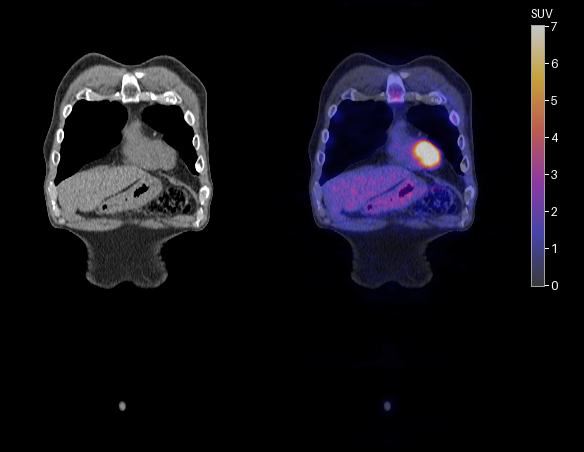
18F-FDG PET/CT, coronal view; left: CT; right: fused PET/CT.
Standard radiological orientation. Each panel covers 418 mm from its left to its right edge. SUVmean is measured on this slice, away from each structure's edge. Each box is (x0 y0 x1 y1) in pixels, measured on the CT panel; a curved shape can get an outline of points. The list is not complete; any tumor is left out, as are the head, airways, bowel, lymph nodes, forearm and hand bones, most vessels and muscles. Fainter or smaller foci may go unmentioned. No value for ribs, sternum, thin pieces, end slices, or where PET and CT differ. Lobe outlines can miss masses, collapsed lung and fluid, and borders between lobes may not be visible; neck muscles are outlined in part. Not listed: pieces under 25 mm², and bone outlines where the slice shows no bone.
The plane lies in the front part of the trunk.
Liver (57 167 150 217): mean SUV 1.9. The lower lobe of the right lung is at (55 174 64 183). The middle lobe of the right lung is at (57 114 126 175), mean SUV 0.3. Upper lobe of the left lung (143 105 197 173): mean SUV 0.3. Upper lobe of the right lung (65 99 125 123): mean SUV 0.5. Stomach with its contents (98 176 161 213): mean SUV 2.2. The heart muscle is at (152 141 176 170), peak above the display maximum of SUV 7. Left ventricle: (162 150 170 164). The right ventricle is at (121 122 159 170), mean SUV 1.7. Sternum: (120 73 139 102). The right ribs are at (76 90 89 100) and (63 105 70 117) and (57 129 62 142) and (52 152 59 164). The left ribs are at (170 92 183 102) and (184 111 193 123) and (193 135 198 149) and (196 158 203 170).